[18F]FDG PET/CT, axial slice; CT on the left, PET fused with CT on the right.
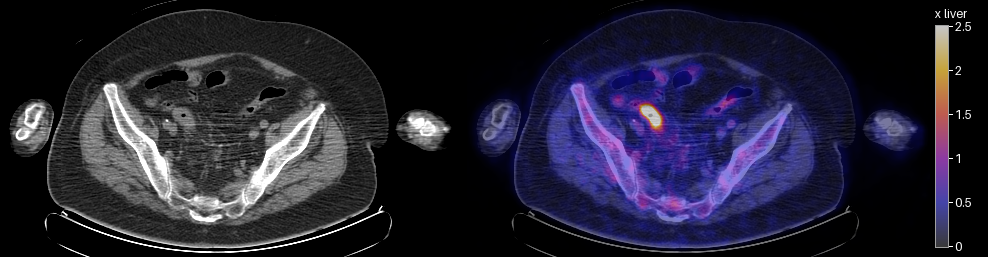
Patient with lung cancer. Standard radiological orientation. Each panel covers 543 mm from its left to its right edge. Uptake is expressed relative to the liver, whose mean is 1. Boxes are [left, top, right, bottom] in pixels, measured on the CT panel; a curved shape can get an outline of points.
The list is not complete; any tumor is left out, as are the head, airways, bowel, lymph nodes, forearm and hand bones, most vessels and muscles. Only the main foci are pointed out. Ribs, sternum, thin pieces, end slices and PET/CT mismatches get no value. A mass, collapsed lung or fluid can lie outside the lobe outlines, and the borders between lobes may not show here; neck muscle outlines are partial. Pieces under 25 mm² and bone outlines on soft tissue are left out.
Pelvic level.
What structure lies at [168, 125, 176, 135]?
Right iliac vein.
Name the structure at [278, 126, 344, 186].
Left gluteus medius, mean uptake 0.3 times the liver's.
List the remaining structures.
Left iliac artery: [260, 120, 267, 127]
Right gluteus maximus: outline 96,165 112,168 130,177 143,190 160,199 169,212 162,213 132,202 97,180 90,172 90,168; mean uptake 0.4 times the liver's
Right ilium: outline 107,84 115,85 118,100 127,116 155,144 163,159 167,177 165,195 158,194 137,152 120,135 103,89; mean uptake 0.8 times the liver's
Right iliac artery: [162, 120, 170, 128]
Sacrum: outline 167,168 175,191 188,200 202,196 220,203 229,203 236,200 244,188 243,212 231,217 219,208 217,212 221,217 204,221 192,217 187,208 174,208 167,198; mean uptake 0.8 times the liver's
Left ilium: outline 320,104 324,105 324,109 305,147 282,166 254,203 246,204 246,190 260,168 266,152 285,138; mean uptake 0.7 times the liver's
Left gluteus minimus: outline 323,116 329,119 331,126 323,135 317,149 285,168 285,164 308,145 319,119; mean uptake 0.3 times the liver's
Left iliac vein: [249, 129, 258, 139]
Left gluteus maximus: outline 310,181 322,183 323,186 314,194 278,210 250,220 244,218 247,213 282,191; mean uptake 0.3 times the liver's
Left iliopsoas: outline 305,106 311,107 311,113 282,139 268,144 265,136 267,128; mean uptake 0.3 times the liver's
Right iliopsoas: outline 123,99 156,124 157,132 153,138 146,136 129,118 122,105; mean uptake 0.5 times the liver's
Right gluteus medius: outline 93,107 98,110 105,138 141,171 141,176 109,163 91,163 85,158 81,143 82,124 86,112; mean uptake 0.5 times the liver's
Right gluteus minimus: outline 102,99 116,129 133,149 134,158 109,135 99,112
There is also increased uptake at [174, 105, 193, 126] (peak above 2.5 times the liver's mean, the top of the scale).